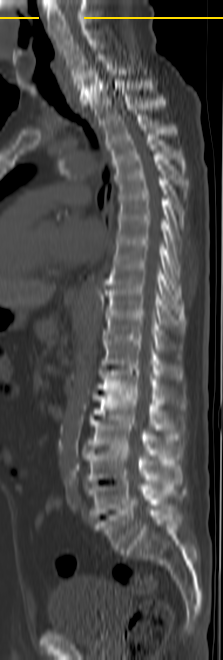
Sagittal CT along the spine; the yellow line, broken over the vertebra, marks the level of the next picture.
The line runs through the body of C2.
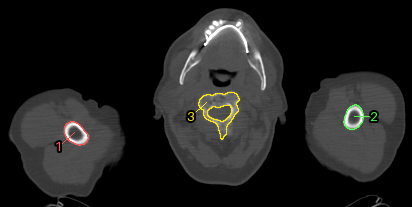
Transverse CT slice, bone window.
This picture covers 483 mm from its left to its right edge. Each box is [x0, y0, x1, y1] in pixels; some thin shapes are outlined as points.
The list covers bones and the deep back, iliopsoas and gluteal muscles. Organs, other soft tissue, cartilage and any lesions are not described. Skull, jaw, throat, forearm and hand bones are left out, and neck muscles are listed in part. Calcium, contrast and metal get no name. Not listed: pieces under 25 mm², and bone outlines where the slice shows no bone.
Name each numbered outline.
1: right humerus
2: left humerus
3: C2 vertebra